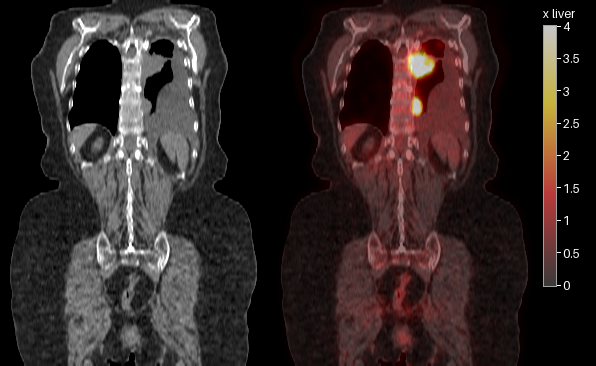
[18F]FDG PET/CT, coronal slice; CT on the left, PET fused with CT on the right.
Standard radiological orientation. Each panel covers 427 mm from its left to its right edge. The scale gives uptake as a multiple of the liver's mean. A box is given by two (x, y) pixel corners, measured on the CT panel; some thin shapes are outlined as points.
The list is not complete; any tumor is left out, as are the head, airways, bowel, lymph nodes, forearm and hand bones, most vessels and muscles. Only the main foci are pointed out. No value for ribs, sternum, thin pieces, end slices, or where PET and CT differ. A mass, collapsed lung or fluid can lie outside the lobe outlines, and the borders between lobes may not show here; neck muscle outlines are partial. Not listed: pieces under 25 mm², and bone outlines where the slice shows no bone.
The plane lies in the back part of the trunk.
Structures:
- Right kidney: (92, 138)-(102, 152)
- Liver: (72, 125)-(95, 146); mean uptake on this slice 0.8 times the whole liver's mean
- Left lower lobe: outline (167, 59) (170, 59) (172, 77) (168, 83) (164, 83) (163, 87) (157, 91) (155, 108) (154, 112) (152, 112) (151, 100) (145, 93) (146, 81) (147, 78) (153, 78) (154, 75) (161, 74) and (150, 41)-(173, 55)
- Right lower lobe: (69, 41)-(121, 134); mean uptake 0.2 times the liver's
- Spleen: (160, 131)-(188, 171); mean uptake 0.7 times the liver's
- Left deep back muscles: (132, 163)-(168, 246) and (135, 22)-(150, 37); mean uptake 0.3 times the liver's
- Right deep back muscles: (87, 163)-(127, 249) and (114, 25)-(128, 40); mean uptake 0.4 times the liver's
- Left gluteus maximus: (153, 238)-(199, 365); mean uptake 0.3 times the liver's
- Right gluteus maximus: (65, 238)-(108, 362); mean uptake 0.3 times the liver's
- Left ilium: (155, 231)-(168, 268); mean uptake 0.4 times the liver's
- Right ilium: (97, 231)-(109, 259); mean uptake 0.5 times the liver's
- Sacrum: (120, 238)-(160, 268) and (102, 250)-(115, 268); mean uptake 0.6 times the liver's
- Left scapula: outline (193, 16) (199, 19) (196, 27) (193, 27) (189, 34) (191, 46) (196, 53) (196, 71) (191, 65) (192, 53) (189, 49) (187, 31) (184, 27) (176, 27) (175, 24) (175, 22) (182, 22) (183, 25) (187, 25)
- Right scapula: outline (78, 19) (86, 28) (95, 28) (96, 25) (97, 27) (93, 33) (84, 34) (79, 49) (73, 53) (64, 75) (64, 87) (61, 90) (65, 66) (73, 50) (81, 43) (80, 31) (73, 24)
- Vertebrae (parts of 14 levels): (131, 28)-(132, 33) and (125, 34)-(135, 43) and (134, 41)-(141, 62) and (120, 44)-(128, 52) and (123, 59)-(140, 74) and (122, 75)-(139, 87) and (120, 88)-(139, 102) and (119, 103)-(142, 118) and (119, 119)-(142, 134) and (119, 135)-(122, 146) and (136, 138)-(141, 146) and (135, 150)-(137, 159) and (115, 150)-(121, 159) and (137, 150)-(142, 159) and (106, 156)-(110, 162) and (126, 160)-(131, 174) and (147, 160)-(150, 162) and (128, 178)-(132, 196) and (127, 197)-(131, 209) and (127, 210)-(132, 221) and (128, 222)-(132, 234); mean uptake 1.1 times the liver's
- Right ribs: (113, 41)-(119, 46) and (79, 47)-(88, 55) and (76, 66)-(78, 74) and (73, 81)-(75, 90) and (69, 100)-(72, 108) and (67, 122)-(69, 130) and (114, 138)-(118, 146) and (70, 144)-(74, 152) and (81, 163)-(87, 168)
- Left ribs: (144, 41)-(148, 49) and (178, 41)-(186, 49) and (185, 59)-(189, 68) and (189, 78)-(191, 87) and (189, 97)-(193, 108) and (194, 122)-(197, 130) and (142, 138)-(147, 149) and (193, 150)-(196, 155) and (178, 172)-(184, 177)
There is a focus of increased uptake in the chest, left of the midline, next to the left lower lobe and the spine (peak above 4 times the liver's mean, the top of the scale), at (136, 47)-(164, 80). A focus of increased uptake lies in the chest, left of the midline, next to the left lower lobe and the spine, at (140, 88)-(152, 115); peak above 4 times the liver's mean, the top of the scale.